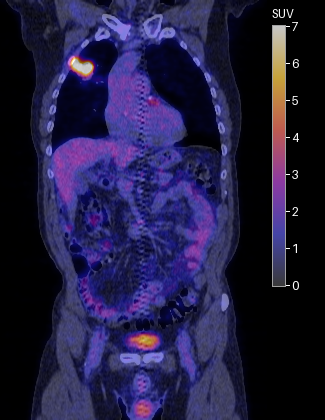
[18F]FDG PET/CT, coronal view; fused image.
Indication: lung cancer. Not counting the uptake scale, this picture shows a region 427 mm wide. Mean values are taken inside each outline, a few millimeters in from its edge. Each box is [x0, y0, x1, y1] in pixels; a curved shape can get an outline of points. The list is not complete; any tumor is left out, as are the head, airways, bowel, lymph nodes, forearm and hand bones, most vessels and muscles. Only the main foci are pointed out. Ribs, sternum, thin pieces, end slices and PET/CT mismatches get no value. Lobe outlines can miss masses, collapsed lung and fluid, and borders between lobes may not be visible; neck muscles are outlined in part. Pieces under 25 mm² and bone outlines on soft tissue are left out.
The plane lies in the middle of the trunk.
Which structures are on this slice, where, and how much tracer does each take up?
Bladder: [147, 337, 158, 348]. Gallbladder [73, 171, 96, 194]: mean SUV 1.3. Liver outline 75,137 116,141 122,146 133,146 140,150 140,155 137,155 124,168 118,168 114,156 111,155 104,156 96,160 88,168 79,171 72,180 72,188 77,197 77,203 71,220 65,199 55,183 52,156 59,144 and [144, 150, 147, 153]: mean SUV 2.3. The lower lobe of the left lung is at [175, 116, 220, 151], mean SUV 0.2. Middle lobe of the right lung [52, 94, 107, 145]: mean SUV 0.4. Upper lobe of the left lung [145, 41, 215, 132]: mean SUV 0.4. Upper lobe of the right lung, [59, 41, 116, 95], mean SUV 0.5. The pancreas is at [117, 178, 130, 198] and [156, 172, 171, 185], mean SUV 1.6. Stomach with its contents, [149, 148, 180, 168], mean SUV 1.3. Heart muscle outline 156,103 171,105 182,114 182,119 185,122 185,136 180,140 168,145 153,145 143,140 139,124 146,136 156,141 168,141 179,134 180,127 177,118 171,111 150,110 149,107: mean SUV 1.4. The right atrium is at [103, 99, 138, 140], mean SUV 1.5. Left ventricle [139, 109, 179, 140]: mean SUV 1.7. Aorta [108, 52, 138, 115]: mean SUV 1.9. Left external iliac or femoral artery at outline 183,330 187,332 189,337 194,366 190,366 188,363 189,351 185,341 183,340 183,336 181,335. The right external iliac or femoral artery is at [85, 332, 98, 366]. Left external iliac or femoral vein, [178, 339, 187, 363], mean SUV 1.7. Right external iliac or femoral vein, [92, 339, 103, 363], mean SUV 1.5. The IVC is at [117, 139, 131, 145]. Portal or splenic vein: [125, 180, 132, 188] and [104, 157, 109, 162] and [150, 180, 155, 183]. The pulmonary artery is at [131, 75, 149, 95], mean SUV 1.9. The left iliopsoas muscle is at [196, 302, 216, 361], mean SUV 0.7. Right iliopsoas muscle [68, 315, 85, 355]: mean SUV 0.7. The left pubic bone near the pubic tubercle is at [143, 352, 162, 363], mean SUV 1.4. Left iliac bone: [221, 292, 228, 310]. The right pubic bone near the pubic tubercle is at [120, 352, 138, 363], mean SUV 1.4. Left clavicle, [143, 15, 161, 36], mean SUV 1.2. Right clavicle [102, 13, 129, 38]: mean SUV 1.0. Sternum: [142, 30, 144, 35]. Right ribs at [95, 30, 108, 40] and [81, 41, 88, 48] and [68, 56, 74, 65] and [59, 75, 64, 81] and [53, 90, 58, 98] and [49, 105, 55, 113] and [47, 122, 52, 132] and [46, 144, 50, 155] and [47, 169, 52, 177]. The left ribs are at [162, 28, 173, 36] and [180, 41, 185, 48] and [193, 58, 199, 65] and [204, 73, 209, 81] and [210, 88, 215, 96] and [214, 105, 220, 115] and [218, 122, 223, 134] and [221, 144, 225, 155] and [221, 171, 225, 177].
Increased uptake in or close to the bladder lies at [133, 336, 155, 346]; SUV up to 6.0 here.
A focus of increased uptake lies in the chest, right of the midline, next to the upper lobe of the right lung, at [69, 56, 94, 76]; peak above the display maximum of SUV 7.